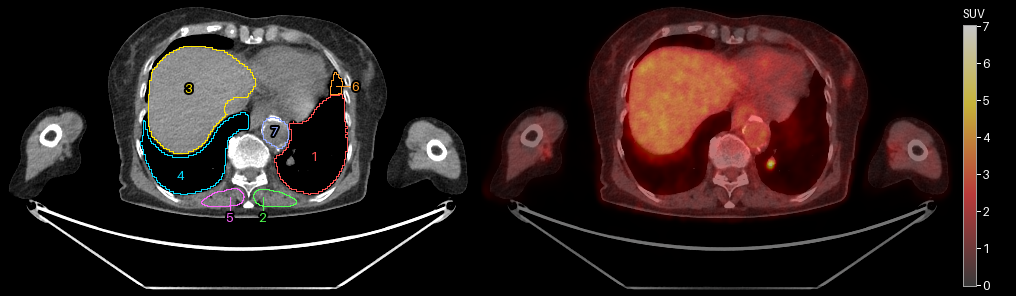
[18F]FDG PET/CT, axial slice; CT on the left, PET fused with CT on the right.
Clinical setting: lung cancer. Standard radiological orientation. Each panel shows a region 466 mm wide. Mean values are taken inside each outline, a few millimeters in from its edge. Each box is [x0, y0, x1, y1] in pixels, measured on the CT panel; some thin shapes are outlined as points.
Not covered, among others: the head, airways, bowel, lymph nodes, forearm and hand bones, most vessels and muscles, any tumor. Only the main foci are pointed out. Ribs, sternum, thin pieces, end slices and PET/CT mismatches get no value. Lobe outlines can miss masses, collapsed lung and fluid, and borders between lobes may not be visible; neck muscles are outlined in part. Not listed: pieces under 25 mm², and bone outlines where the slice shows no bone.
Level of the lung bases and upper abdomen.
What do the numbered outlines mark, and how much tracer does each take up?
1: left lower lobe, SUVmean about 1.0
2: left deep back muscles, SUVmean about 1.0
3: liver, SUVmean about 3.3
4: right lower lobe, SUVmean about 1.0
5: right deep back muscles, SUVmean about 1.0
6: left upper lobe
7: aorta, SUVmean about 2.8
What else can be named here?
Right middle lobe: [168, 35, 230, 49]
Myocardium: [283, 55, 328, 113]; SUVmean about 1.6
Left ventricle: [301, 61, 322, 91]; SUVmean about 1.7
Right ventricle: [254, 47, 306, 89]; SUVmean about 2.1
Inferior vena cava: [225, 98, 245, 114]; SUVmean about 2.8
Left humerus: [427, 140, 445, 160]; SUVmean about 0.5
Right humerus: [40, 124, 61, 146]; SUVmean about 0.6
Sternum: [245, 36, 260, 43]
Vertebrae (parts of three levels): [230, 135, 268, 161] and [233, 179, 266, 194] and [244, 201, 252, 208]; SUVmean about 1.9
Right ribs: [169, 29, 184, 41] and [144, 59, 152, 73] and [140, 84, 145, 98] and [140, 111, 144, 122] and [137, 142, 142, 158] and [158, 187, 178, 201]
Left ribs: [327, 54, 338, 69] and [345, 77, 350, 87] and [344, 91, 349, 103] and [345, 114, 350, 126] and [347, 146, 351, 160] and [310, 190, 331, 201]